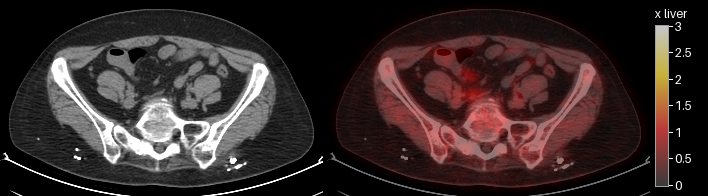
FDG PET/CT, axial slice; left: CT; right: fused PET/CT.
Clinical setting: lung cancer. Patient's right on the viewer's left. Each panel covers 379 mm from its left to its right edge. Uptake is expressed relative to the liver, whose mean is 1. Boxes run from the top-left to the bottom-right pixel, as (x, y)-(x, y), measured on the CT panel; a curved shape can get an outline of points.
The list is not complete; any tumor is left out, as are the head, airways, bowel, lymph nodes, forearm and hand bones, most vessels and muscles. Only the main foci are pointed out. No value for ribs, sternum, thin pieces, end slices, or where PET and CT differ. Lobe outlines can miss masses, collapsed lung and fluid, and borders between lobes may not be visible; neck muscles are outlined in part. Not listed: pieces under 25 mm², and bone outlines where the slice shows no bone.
Pelvic level.
Left iliac artery at (187, 86)-(191, 91). The right iliac artery is at (126, 87)-(133, 95). Left iliac vein: (182, 97)-(197, 108). Right iliac vein at (123, 96)-(134, 108). The left paraspinal muscles are at (164, 157)-(189, 171), about 0.3 x liver. Right paraspinal muscles, (126, 155)-(152, 170), about 0.4 x liver. The left gluteus medius is at outline (267, 85) (272, 87) (273, 101) (261, 128) (233, 150) (221, 153) (219, 147) (228, 131), about 0.5 x liver. Right gluteus medius outline (50, 85) (59, 88) (89, 121) (100, 138) (99, 148) (92, 146) (70, 125) (58, 119) (48, 96): about 0.6 x liver. The left psoas muscle is at (191, 76)-(218, 103), about 0.5 x liver. Left iliacus muscle: (213, 83)-(247, 119). The right psoas muscle is at (98, 72)-(125, 100), about 0.5 x liver. The left iliac bone is at outline (257, 63) (263, 65) (267, 71) (259, 92) (226, 128) (216, 145) (215, 158) (202, 168) (193, 156) (194, 147) (208, 138) (213, 124) (225, 119) (239, 104) (250, 85) (254, 65), about 0.6 x liver. The right iliac bone is at outline (58, 58) (64, 59) (68, 77) (84, 102) (112, 124) (110, 134) (119, 149) (114, 163) (104, 155) (102, 139) (93, 121) (54, 80) (51, 68), about 0.6 x liver. Sacrum (114, 105)-(209, 159): about 0.7 x liver.